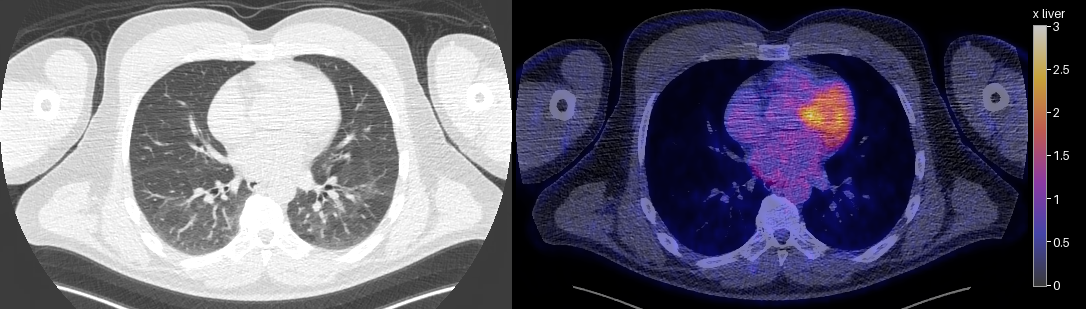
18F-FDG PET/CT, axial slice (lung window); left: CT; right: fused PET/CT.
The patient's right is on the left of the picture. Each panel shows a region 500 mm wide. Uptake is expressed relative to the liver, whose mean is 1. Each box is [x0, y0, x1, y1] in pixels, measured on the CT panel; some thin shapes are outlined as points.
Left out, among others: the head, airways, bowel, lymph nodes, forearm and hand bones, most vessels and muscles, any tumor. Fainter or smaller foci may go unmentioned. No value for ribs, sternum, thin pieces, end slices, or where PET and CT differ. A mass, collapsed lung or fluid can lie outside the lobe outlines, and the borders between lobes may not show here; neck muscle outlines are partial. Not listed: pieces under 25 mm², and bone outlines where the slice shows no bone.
Thoracic level.
Anatomy and uptake:
Left lower lobe: [287, 160, 398, 249]; mean uptake 0.3 times the liver's
Right lower lobe: [132, 167, 251, 254]; mean uptake 0.3 times the liver's
Right middle lobe: [130, 60, 254, 177]; mean uptake 0.2 times the liver's
Left upper lobe: [292, 54, 398, 175]; mean uptake 0.2 times the liver's
Myocardium: [283, 74, 340, 141]; mean uptake 1.6 times the liver's
Left atrium: [240, 127, 305, 178]; mean uptake 0.9 times the liver's
Right atrium: [208, 84, 251, 144]; mean uptake 0.8 times the liver's
Left ventricle: [280, 93, 325, 129]
Right ventricle: [252, 64, 305, 101]; mean uptake 0.8 times the liver's
Aorta: [248, 100, 278, 128] and [269, 178, 297, 203]; mean uptake 0.9 times the liver's
Left deep back muscles: [271, 251, 319, 277]; mean uptake 0.3 times the liver's
Right deep back muscles: [215, 251, 260, 278]; mean uptake 0.4 times the liver's
Left humerus: [466, 83, 493, 111]; mean uptake 0.1 times the liver's
Right humerus: [33, 90, 59, 120]; mean uptake 0.2 times the liver's
Sternum: [241, 44, 275, 59]
Vertebrae (parts of two levels): [229, 198, 302, 260] and [263, 250, 270, 264]; mean uptake 0.5 times the liver's
Right ribs: outline 137,93 139,95 134,105 128,150 125,160 123,160 124,122 127,111 and [124, 198, 137, 223] and outline 242,227 246,230 246,235 228,256 200,266 186,267 180,264 186,259 203,258 222,250 240,233 and [141, 233, 162, 254]
Left ribs: [380, 85, 397, 120] and [400, 151, 408, 177] and [391, 194, 404, 221] and [284, 223, 310, 253] and outline 377,235 380,236 380,240 359,260 340,260 358,245